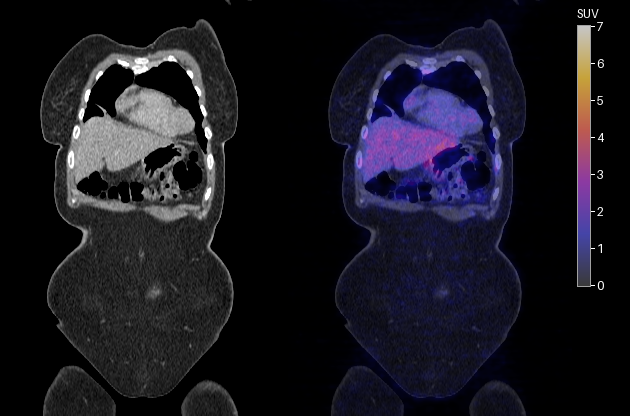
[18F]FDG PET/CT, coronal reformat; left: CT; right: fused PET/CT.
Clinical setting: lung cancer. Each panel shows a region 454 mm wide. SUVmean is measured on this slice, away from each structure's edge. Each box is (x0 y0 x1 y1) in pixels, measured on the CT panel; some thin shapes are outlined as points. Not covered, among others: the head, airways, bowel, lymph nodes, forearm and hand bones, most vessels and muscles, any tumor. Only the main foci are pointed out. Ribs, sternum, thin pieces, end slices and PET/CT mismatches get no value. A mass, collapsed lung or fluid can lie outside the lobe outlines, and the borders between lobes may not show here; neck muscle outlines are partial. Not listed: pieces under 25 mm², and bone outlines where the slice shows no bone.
The plane lies in the front part of the trunk.
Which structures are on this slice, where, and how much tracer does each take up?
Structures:
Liver: (74 116 171 181); mean SUV 2.2
Middle lobe of the right lung: (84 92 119 119); mean SUV 0.6
Upper lobe of the left lung: outline 164,62 177,64 190,79 191,87 197,96 197,106 202,116 200,126 205,137 205,151 197,140 196,122 189,109 180,104 178,99 169,93 136,81 138,75 146,73 152,67 158,67; mean SUV 0.4
Upper lobe of the right lung: (91 66 132 93); mean SUV 0.3
Stomach with its contents: (140 142 185 179); mean SUV 1.3
Heart muscle: (167 107 194 134)
Left ventricle: (176 112 190 130)
Right ventricle: (125 90 176 138); mean SUV 1.4
Sternum: (133 58 147 72)
Right ribs: (96 71 102 80) and (84 90 89 100) and (79 109 83 119) and (73 126 79 138) and (68 152 72 166)
Left ribs: (167 56 176 61) and (187 71 191 78) and (195 86 200 95) and (200 105 205 115) and (205 127 210 138) and (208 154 212 168) and (206 187 210 198)